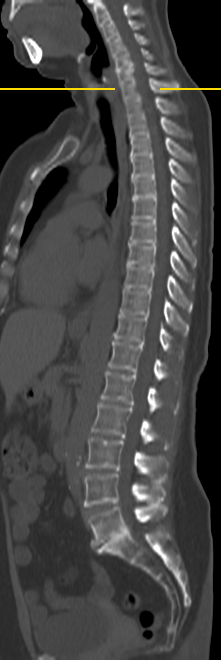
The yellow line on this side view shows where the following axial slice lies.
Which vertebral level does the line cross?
The line crosses the C7 vertebral body.
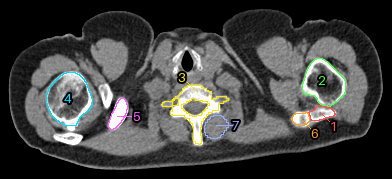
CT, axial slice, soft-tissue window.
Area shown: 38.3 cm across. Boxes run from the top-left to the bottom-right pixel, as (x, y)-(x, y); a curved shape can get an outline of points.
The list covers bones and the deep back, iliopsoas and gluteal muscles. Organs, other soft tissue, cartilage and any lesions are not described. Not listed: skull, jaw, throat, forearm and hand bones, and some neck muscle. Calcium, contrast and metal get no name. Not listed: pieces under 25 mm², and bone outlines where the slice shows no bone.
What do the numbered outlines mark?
1: left scapula
2: left humerus
3: C7 vertebra
4: right humerus
5: right clavicle
6: left clavicle
7: left deep back muscles (part)
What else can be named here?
Right scapula: (92, 86)-(111, 108) and (55, 132)-(81, 144)
Right deep back muscles (part): (159, 118)-(188, 138)